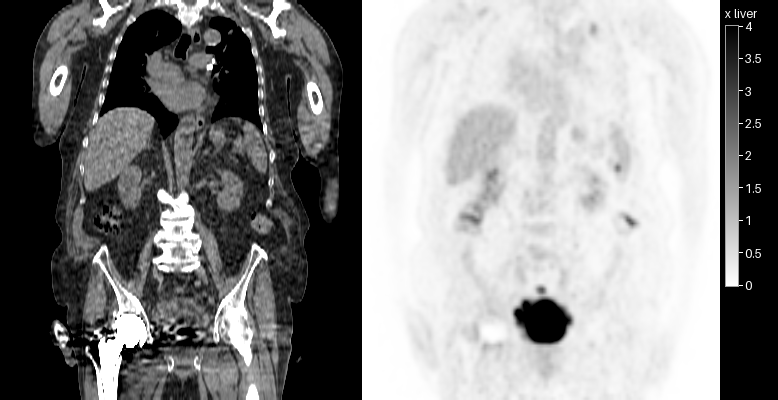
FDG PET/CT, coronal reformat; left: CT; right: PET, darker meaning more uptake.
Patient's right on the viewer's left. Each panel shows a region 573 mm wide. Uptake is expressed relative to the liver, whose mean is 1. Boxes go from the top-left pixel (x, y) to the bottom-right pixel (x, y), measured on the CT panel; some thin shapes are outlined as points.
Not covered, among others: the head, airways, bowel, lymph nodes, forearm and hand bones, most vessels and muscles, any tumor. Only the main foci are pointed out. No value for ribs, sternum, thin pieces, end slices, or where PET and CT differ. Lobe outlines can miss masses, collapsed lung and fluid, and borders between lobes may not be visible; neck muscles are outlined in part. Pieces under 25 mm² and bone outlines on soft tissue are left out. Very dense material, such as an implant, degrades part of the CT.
The plane lies in the middle of the trunk.
Anatomy and uptake:
Left adrenal gland: (203, 150) to (209, 155)
Right adrenal gland: (147, 141) to (151, 149)
Urinary bladder: (194, 312) to (206, 324) and (165, 325) to (172, 333); peak over 4 x liver, where the scale ends
Left kidney: (217, 169) to (242, 211); mean uptake 1.0 times the liver's
Right kidney: (117, 166) to (141, 208); mean uptake 1.4 times the liver's
Liver: (84, 106) to (153, 190); here 1.0 times the whole liver's mean
Left lower lobe: (212, 100) to (261, 127)
Right lower lobe: outline (119, 97) (136, 97) (137, 100) (148, 100) (149, 97) (156, 97) (162, 108) (166, 109) (167, 112) (171, 112) (172, 116) (175, 116) (175, 127) (166, 136) (163, 136) (155, 116) (152, 115) (151, 111) (147, 111) (146, 108) (141, 108) (140, 105) (113, 105) (112, 108) (102, 111) (100, 115) (105, 100) (118, 100); mean uptake 0.4 times the liver's
Right middle lobe: (106, 78) to (153, 99); mean uptake 0.3 times the liver's
Left upper lobe: (210, 19) to (257, 105) and (206, 47) to (211, 52); mean uptake 0.3 times the liver's
Right upper lobe: (111, 9) to (180, 80); mean uptake 0.3 times the liver's
Spleen: (233, 122) to (266, 171) and (236, 119) to (240, 124); mean uptake 0.8 times the liver's
Stomach: (209, 128) to (225, 146); mean uptake 0.8 times the liver's
Left atrium: (162, 81) to (203, 108); mean uptake 0.7 times the liver's
Aorta: (174, 116) to (195, 190) and (204, 28) to (220, 46); mean uptake 0.8 times the liver's
Left iliac vein: (196, 266) to (205, 280)
Left external iliac vein: (209, 297) to (214, 305)
Right iliac vein: (153, 269) to (156, 277)
Pulmonary artery: (162, 66) to (181, 80) and (190, 53) to (209, 68); mean uptake 0.7 times the liver's
Left gluteus medius: (256, 262) to (273, 321); mean uptake 0.3 times the liver's
Right gluteus medius: (84, 269) to (104, 324); mean uptake 0.4 times the liver's
Left gluteus minimus: (247, 278) to (259, 321)
Right gluteus minimus: (105, 278) to (117, 318)
Left iliopsoas: outline (198, 225) (203, 225) (205, 230) (209, 231) (213, 237) (219, 253) (222, 274) (225, 278) (232, 278) (233, 275) (236, 275) (239, 269) (242, 268) (246, 256) (249, 256) (243, 277) (235, 284) (233, 290) (227, 296) (223, 296) (222, 299) (208, 268) (203, 237) and (242, 356) to (246, 365); mean uptake 0.3 times the liver's
Right iliopsoas: outline (146, 241) (150, 241) (151, 244) (148, 271) (141, 287) (140, 296) (136, 299) (126, 290) (125, 286) (122, 286) (116, 280) (113, 272) (117, 272) (125, 281) (134, 278) (138, 271) (138, 262); mean uptake 0.5 times the liver's
Left ilium and acetabulum: outline (253, 244) (256, 244) (260, 250) (264, 250) (266, 258) (259, 259) (247, 281) (243, 300) (246, 318) (230, 318) (229, 321) (224, 321) (222, 327) (219, 328) (216, 343) (213, 340) (213, 331) (217, 309) (225, 297) (234, 290) (236, 284) (244, 277) (250, 265); mean uptake 0.4 times the liver's
Left inferior pubic (ischiopubic) ramus: (193, 356) to (200, 371)
Right hip bone: outline (100, 247) (106, 247) (108, 265) (112, 277) (124, 287) (125, 291) (132, 294) (142, 306) (142, 311) (145, 312) (148, 322) (145, 333) (150, 337) (151, 343) (140, 343) (140, 334) (133, 327) (118, 327) (116, 324) (119, 303) (115, 291) (105, 272) (97, 265) (96, 261) (94, 265) (93, 261); mean uptake 0.6 times the liver's
Right inferior pubic (ischiopubic) ramus: (167, 356) to (173, 371)
Sacrum: (182, 266) to (194, 271) and (163, 266) to (173, 271)
Left femur: (220, 312) to (252, 368) and (246, 378) to (258, 399); mean uptake 0.2 times the liver's
Right femur: (94, 319) to (140, 399) and (86, 350) to (89, 355); mean uptake 0.3 times the liver's
Left humerus: (307, 81) to (322, 115); mean uptake 0.3 times the liver's
Right humerus: (50, 66) to (66, 96); mean uptake 0.2 times the liver's
Left scapula: outline (274, 0) (284, 0) (285, 3) (288, 3) (288, 8) (282, 8) (275, 19) (276, 27) (284, 28) (284, 36) (273, 36) (271, 28) (264, 19) (253, 15) (253, 12) (259, 12) (260, 16) (267, 19) (271, 15); mean uptake 0.3 times the liver's
Right scapula: outline (99, 0) (106, 0) (108, 6) (124, 6) (124, 8) (117, 8) (113, 15) (109, 16) (104, 27) (100, 27) (99, 24) (93, 24) (94, 19) (101, 19) (103, 15); mean uptake 0.4 times the liver's
Vertebrae (parts of five levels): (168, 0) to (215, 18) and (181, 19) to (194, 24) and (166, 203) to (192, 218) and (161, 219) to (194, 240) and (160, 244) to (200, 261); mean uptake 0.7 times the liver's
Right ribs: (155, 0) to (167, 5) and (127, 19) to (134, 24) and (116, 37) to (121, 43) and (110, 53) to (115, 58) and (106, 66) to (110, 71) and (102, 78) to (107, 86) and (100, 94) to (103, 105) and (93, 112) to (96, 124) and (83, 137) to (86, 146) and (80, 166) to (82, 174)
Left ribs: (206, 3) to (223, 11) and (242, 28) to (251, 36) and (252, 47) to (257, 55) and (257, 66) to (260, 71) and (258, 78) to (263, 83) and (258, 91) to (262, 99) and (258, 106) to (263, 115) and (263, 122) to (266, 133) and (270, 150) to (274, 161) and (269, 178) to (273, 186) and (267, 200) to (270, 202)
On PET there is increased uptake at (152, 297) to (209, 343), in or next to the urinary bladder (peak over 4 x liver, where the scale ends). On PET there is increased uptake at (127, 175) to (129, 177), in or next to the right kidney (peak uptake 2.1 times the liver's mean).
Further areas of uptake in the abdomen or pelvis: (105, 216) to (116, 221), (176, 287) to (181, 293) and (265, 219) to (271, 224); highest among them: peak uptake 2.7 times the liver's mean.